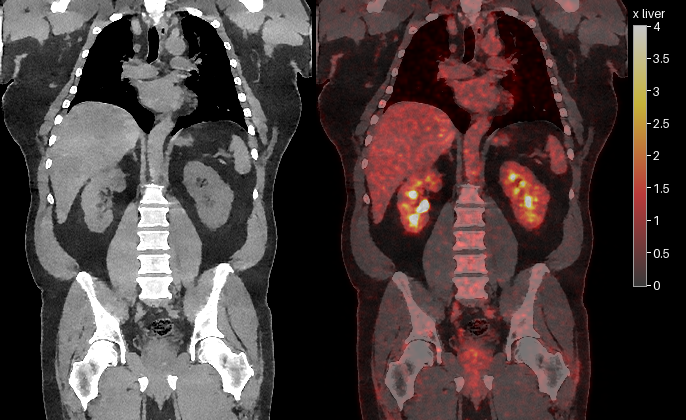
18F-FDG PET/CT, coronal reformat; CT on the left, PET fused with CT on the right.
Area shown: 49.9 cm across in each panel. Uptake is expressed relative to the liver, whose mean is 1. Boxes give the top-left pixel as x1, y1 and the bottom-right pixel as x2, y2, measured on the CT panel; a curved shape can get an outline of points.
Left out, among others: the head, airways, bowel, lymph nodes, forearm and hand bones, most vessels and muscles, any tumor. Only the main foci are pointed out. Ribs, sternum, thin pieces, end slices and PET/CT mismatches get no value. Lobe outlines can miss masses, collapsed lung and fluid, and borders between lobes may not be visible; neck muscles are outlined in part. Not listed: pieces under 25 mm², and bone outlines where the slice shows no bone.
The plane lies in the middle of the trunk.
Right adrenal gland: x1=127 y1=146 x2=137 y2=160. Urinary bladder x1=147 y1=341 x2=163 y2=348: peak uptake 1.4 times the liver's mean. Left kidney x1=183 y1=160 x2=233 y2=228: mean uptake 1.5 times the liver's. Right kidney x1=80 y1=169 x2=125 y2=231: mean uptake 2.0 times the liver's. Liver x1=51 y1=99 x2=139 y2=223: here 1.0 times the whole liver's mean. The left lower lobe is at x1=172 y1=90 x2=247 y2=133, mean uptake 0.2 times the liver's. Right lower lobe, outline 82,76 98,77 117,84 125,84 126,82 132,86 135,99 153,115 150,129 144,130 132,112 120,104 99,100 94,96 77,100 68,108 70,101 76,94 77,84, mean uptake 0.2 times the liver's. Right middle lobe x1=80 y1=67 x2=125 y2=83: mean uptake 0.2 times the liver's. The left upper lobe is at x1=182 y1=15 x2=235 y2=94, mean uptake 0.3 times the liver's. The right upper lobe is at x1=83 y1=17 x2=132 y2=69, mean uptake 0.2 times the liver's. The pancreas is at x1=220 y1=159 x2=224 y2=163. The spleen is at x1=230 y1=135 x2=249 y2=171, mean uptake 0.8 times the liver's. The stomach is at x1=175 y1=135 x2=193 y2=145. The left atrium is at x1=141 y1=79 x2=179 y2=109, mean uptake 0.8 times the liver's. Aorta x1=147 y1=120 x2=172 y2=179 and x1=165 y1=37 x2=184 y2=53: mean uptake 0.9 times the liver's. The right iliac vein is at x1=138 y1=306 x2=140 y2=310. Portal and splenic vein: x1=215 y1=150 x2=226 y2=155. Pulmonary artery x1=124 y1=65 x2=154 y2=76 and x1=171 y1=57 x2=187 y2=68: mean uptake 0.8 times the liver's. The left gluteus medius is at x1=223 y1=275 x2=255 y2=348, mean uptake 0.2 times the liver's. The right gluteus medius is at x1=58 y1=282 x2=84 y2=371, mean uptake 0.2 times the liver's. Left gluteus minimus, outline 221,299 225,306 227,324 239,344 238,349 233,348 218,326 216,305, mean uptake 0.2 times the liver's. Right gluteus minimus, x1=74 y1=299 x2=95 y2=358, mean uptake 0.3 times the liver's. Left iliopsoas x1=169 y1=196 x2=210 y2=315: mean uptake 0.2 times the liver's. The right iliopsoas is at x1=94 y1=205 x2=138 y2=318, mean uptake 0.2 times the liver's. Left ilium and acetabulum, outline 222,262 228,262 233,269 224,282 217,302 216,326 223,336 220,339 208,338 196,344 193,347 195,359 191,359 189,349 196,317 208,301 214,285 217,267, mean uptake 0.4 times the liver's. The left pubic bone is at x1=166 y1=374 x2=176 y2=389. The right ilium and acetabulum are at outline 79,271 84,271 88,274 96,299 117,322 118,333 125,349 123,352 125,361 123,363 121,361 121,352 116,348 106,343 93,344 89,340 96,329 96,325 90,301 76,279, mean uptake 0.4 times the liver's. The right inferior pubic (ischiopubic) ramus is at x1=138 y1=375 x2=148 y2=390. Left femur, x1=198 y1=337 x2=252 y2=400, mean uptake 0.2 times the liver's. The right femur is at x1=69 y1=340 x2=116 y2=409, mean uptake 0.2 times the liver's. Left scapula x1=240 y1=0 x2=262 y2=10: mean uptake 0.7 times the liver's. The right scapula is at x1=51 y1=0 x2=68 y2=10, mean uptake 0.4 times the liver's. Vertebrae (parts of 7 levels) x1=145 y1=0 x2=165 y2=10 and x1=152 y1=11 x2=160 y2=18 and x1=141 y1=184 x2=167 y2=201 and x1=138 y1=206 x2=167 y2=224 and x1=136 y1=230 x2=168 y2=248 and x1=138 y1=254 x2=170 y2=273 and x1=135 y1=277 x2=171 y2=296: mean uptake 0.9 times the liver's. Right ribs: x1=110 y1=12 x2=121 y2=19 and x1=93 y1=27 x2=100 y2=33 and x1=82 y1=50 x2=87 y2=56 and x1=76 y1=69 x2=81 y2=75 and x1=69 y1=86 x2=76 y2=91 and x1=63 y1=100 x2=69 y2=106 and x1=54 y1=115 x2=61 y2=123 and x1=49 y1=135 x2=54 y2=145 and x1=46 y1=160 x2=50 y2=166 and x1=48 y1=194 x2=52 y2=203. The left ribs are at x1=186 y1=7 x2=201 y2=15 and x1=211 y1=20 x2=218 y2=26 and x1=224 y1=42 x2=229 y2=49 and x1=230 y1=59 x2=235 y2=65 and x1=235 y1=77 x2=240 y2=84 and x1=238 y1=92 x2=243 y2=100 and x1=244 y1=109 x2=249 y2=115 and x1=247 y1=126 x2=253 y2=134 and x1=251 y1=149 x2=256 y2=159 and x1=253 y1=190 x2=257 y2=198.
Increased uptake in or close to the left kidney lies at x1=191 y1=170 x2=203 y2=181, x1=197 y1=180 x2=213 y2=194 and x1=204 y1=192 x2=221 y2=221; highest among them: peak above 4 times the liver's mean, the top of the scale. Increased uptake in or close to the right kidney lies at x1=85 y1=204 x2=93 y2=210, x1=89 y1=181 x2=105 y2=199 and x1=90 y1=199 x2=113 y2=229; brightest of these: peak above 4 times the liver's mean, the top of the scale.